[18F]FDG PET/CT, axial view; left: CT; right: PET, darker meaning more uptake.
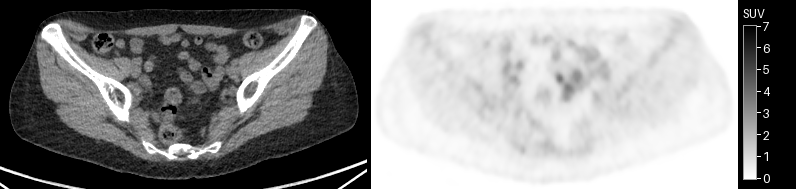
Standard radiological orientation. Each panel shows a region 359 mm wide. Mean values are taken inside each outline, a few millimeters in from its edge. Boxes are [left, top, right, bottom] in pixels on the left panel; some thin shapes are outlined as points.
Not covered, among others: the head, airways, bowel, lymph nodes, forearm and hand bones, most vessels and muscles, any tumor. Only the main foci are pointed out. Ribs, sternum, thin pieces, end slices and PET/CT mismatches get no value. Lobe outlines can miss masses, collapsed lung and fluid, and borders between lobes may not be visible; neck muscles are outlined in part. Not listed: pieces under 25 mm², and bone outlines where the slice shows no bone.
Pelvic level.
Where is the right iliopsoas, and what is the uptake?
At [73, 46, 131, 79]; SUVmean 0.7.
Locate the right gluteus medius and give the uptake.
Outline 42,52 100,101 107,108 107,114 49,96 42,87 39,74 39,55; SUVmean 0.8.
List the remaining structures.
Left gluteus minimus: outline 311,36 313,46 308,57 295,71 271,86 272,78; SUVmean 0.7
Right iliac vein: [131, 66, 140, 77]
Left iliac vein: [226, 66, 237, 78]
Left iliopsoas: outline 292,33 294,37 288,46 258,71 245,76 238,70 236,61 241,56 266,49; SUVmean 0.7
Right gluteus minimus: outline 52,52 91,81 96,91 92,91 77,78 61,69 55,63
Left gluteus medius: outline 318,40 324,45 324,58 317,83 305,92 264,107 263,103 272,90 305,62; SUVmean 0.8
Right iliac artery: [133, 58, 141, 65]
Right ilium: outline 50,24 59,27 70,49 87,66 128,90 131,102 126,121 112,111 96,83 43,38 42,31; SUVmean 1.3
Sacrum: [143, 140, 220, 159]; SUVmean 1.3
Left ilium: outline 303,16 312,17 316,25 292,58 267,81 256,100 241,111 237,92 243,81 269,65 287,47 298,32; SUVmean 1.2
Left iliac artery: [231, 60, 236, 65]
Left gluteus maximus: outline 303,97 310,103 299,119 266,131 234,150 223,148 234,134 262,113; SUVmean 0.7
Right gluteus maximus: outline 59,105 74,107 129,135 141,144 145,155 138,156 115,143 74,128 58,115 56,108; SUVmean 0.6